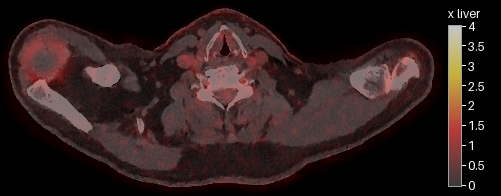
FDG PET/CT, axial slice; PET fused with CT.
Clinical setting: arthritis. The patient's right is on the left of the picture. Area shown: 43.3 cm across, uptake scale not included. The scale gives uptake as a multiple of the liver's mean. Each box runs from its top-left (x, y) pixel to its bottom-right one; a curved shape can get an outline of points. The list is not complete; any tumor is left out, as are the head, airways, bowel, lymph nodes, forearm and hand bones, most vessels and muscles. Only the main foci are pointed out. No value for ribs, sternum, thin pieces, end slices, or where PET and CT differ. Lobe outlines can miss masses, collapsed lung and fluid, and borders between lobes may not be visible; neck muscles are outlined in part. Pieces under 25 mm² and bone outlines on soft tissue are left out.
Level of the lower cervical spine.
Anatomy and uptake:
- Right thyroid lobe: (197, 50) to (202, 61)
- Left deep back muscles (part): (235, 102) to (261, 131); mean uptake 0.3 times the liver's
- Right deep back muscles (part): (191, 106) to (218, 135); mean uptake 0.3 times the liver's
- Left clavicle: (345, 67) to (390, 93); mean uptake 0.3 times the liver's
- Right clavicle: (87, 64) to (122, 86); mean uptake 0.3 times the liver's
- Left scapula: (391, 58) to (420, 100); mean uptake 0.4 times the liver's
- Right scapula: outline (42, 84) (66, 99) (95, 128) (95, 135) (88, 135) (69, 118) (37, 101) (30, 90); mean uptake 0.3 times the liver's
- Cervical vertebrae (parts of two levels): (194, 68) to (254, 90) and (239, 87) to (253, 95) and (196, 88) to (213, 98) and (237, 90) to (253, 98) and (199, 97) to (213, 101) and (220, 102) to (230, 109); mean uptake 0.4 times the liver's